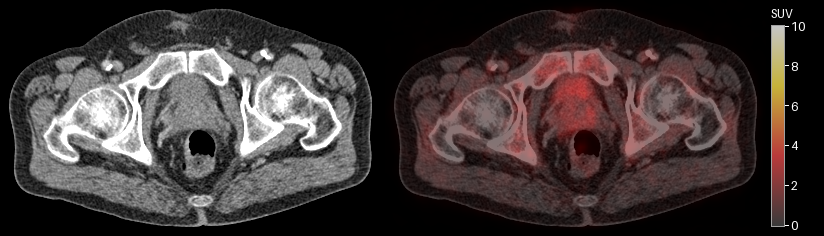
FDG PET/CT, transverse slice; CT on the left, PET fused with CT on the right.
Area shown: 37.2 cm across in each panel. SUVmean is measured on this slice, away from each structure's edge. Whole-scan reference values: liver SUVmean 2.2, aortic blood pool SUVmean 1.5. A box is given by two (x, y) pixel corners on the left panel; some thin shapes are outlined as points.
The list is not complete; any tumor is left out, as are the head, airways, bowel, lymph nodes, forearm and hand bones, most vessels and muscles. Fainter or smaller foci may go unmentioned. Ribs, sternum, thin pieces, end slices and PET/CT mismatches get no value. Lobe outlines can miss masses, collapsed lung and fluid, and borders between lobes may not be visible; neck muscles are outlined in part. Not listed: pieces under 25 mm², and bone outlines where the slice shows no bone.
Pelvis.
Urinary bladder, (168, 75)-(208, 98), peak SUV 3.8 in this picture. Left femoral artery at (263, 53)-(272, 59). Right femoral artery: (102, 60)-(111, 69). Left femoral vein at (252, 53)-(260, 61). Right femoral vein at (113, 60)-(123, 70). The left gluteus maximus is at (221, 144)-(351, 209), SUVmean about 0.5. Right gluteus maximus, (36, 159)-(175, 213), SUVmean about 0.5. The right gluteus medius is at (36, 120)-(40, 129). Left iliopsoas, (276, 56)-(312, 86), SUVmean about 0.8. Right iliopsoas (73, 68)-(101, 87): SUVmean about 0.8. Left hip bone around the acetabulum, (241, 79)-(283, 155), SUVmean about 1.3. Left pubic bone (189, 50)-(231, 84): SUVmean about 1.9. The right hip bone is at outline (178, 51) (185, 54) (185, 70) (167, 79) (163, 86) (146, 87) (138, 94) (142, 138) (151, 163) (102, 146) (102, 142) (122, 130) (132, 119) (132, 104) (119, 84) (142, 74) (159, 53), SUVmean about 1.6. Coccyx or lowest sacrum: (190, 196)-(209, 206). Left femur, (255, 74)-(341, 149), SUVmean about 0.6. The right femur is at (44, 86)-(128, 161), SUVmean about 0.6.